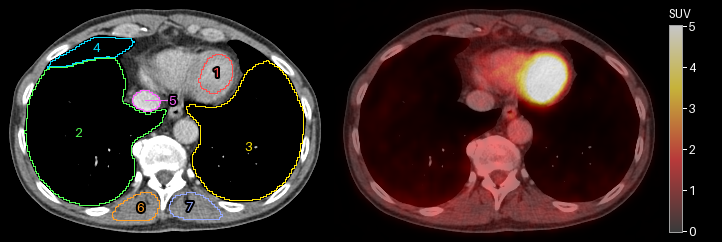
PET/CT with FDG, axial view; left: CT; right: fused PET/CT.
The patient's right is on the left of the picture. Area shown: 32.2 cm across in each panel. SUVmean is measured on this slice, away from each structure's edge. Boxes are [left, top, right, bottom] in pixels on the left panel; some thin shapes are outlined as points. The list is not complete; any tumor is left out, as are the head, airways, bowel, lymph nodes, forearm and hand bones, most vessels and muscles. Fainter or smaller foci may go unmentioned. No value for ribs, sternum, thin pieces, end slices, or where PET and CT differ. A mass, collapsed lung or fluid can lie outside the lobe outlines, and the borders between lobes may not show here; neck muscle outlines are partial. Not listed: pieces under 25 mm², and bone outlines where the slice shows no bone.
The slice passes through the chest.
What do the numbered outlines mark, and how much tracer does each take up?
1: left ventricle, over SUV 5, where the scale ends
2: right lower lobe, SUVmean about 0.4
3: left lower lobe, SUVmean about 0.3
4: right middle lobe, SUVmean about 0.3
5: inferior vena cava, SUVmean about 0.9
6: right deep back muscles, SUVmean about 0.9
7: left deep back muscles, SUVmean about 0.9
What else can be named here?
Left upper lobe: [230, 41, 266, 73]
Myocardium: [184, 49, 240, 103]; SUVmean about 4.5
Right ventricle: [147, 47, 205, 88]; SUVmean about 1.9
Aorta: [173, 118, 199, 143]; SUVmean about 1.4
Vertebrae (parts of two levels): [141, 136, 183, 185] and [168, 171, 183, 184] and [150, 185, 183, 208]
Right ribs: [47, 44, 68, 59] and [23, 83, 32, 102] and [18, 127, 25, 151] and [136, 173, 141, 181] and [36, 181, 57, 202] and [86, 207, 108, 214]
Left ribs: [272, 57, 292, 74] and [301, 98, 309, 117] and [301, 137, 308, 160] and [266, 183, 289, 203] and [221, 203, 243, 211]